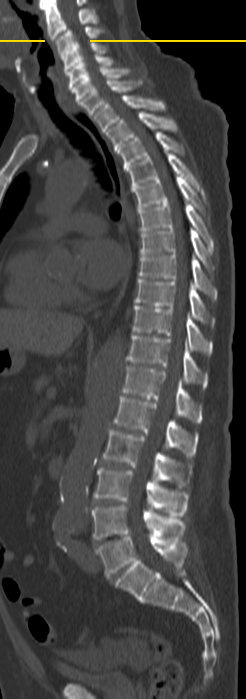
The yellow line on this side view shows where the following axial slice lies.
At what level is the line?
The line runs through the body of C3.
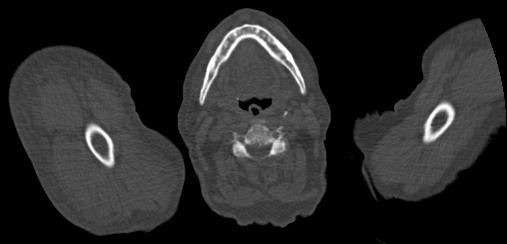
Transverse CT slice, bone window.
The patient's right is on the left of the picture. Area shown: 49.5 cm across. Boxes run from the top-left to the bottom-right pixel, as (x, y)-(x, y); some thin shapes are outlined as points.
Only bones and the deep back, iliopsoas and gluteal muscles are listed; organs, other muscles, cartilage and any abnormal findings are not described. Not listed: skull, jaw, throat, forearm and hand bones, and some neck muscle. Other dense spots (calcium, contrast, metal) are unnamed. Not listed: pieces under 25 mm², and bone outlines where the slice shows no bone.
Anatomy:
C3 vertebra: (232, 124)-(286, 157)
Left humerus: (423, 100)-(455, 144)
Right humerus: (85, 122)-(114, 169)